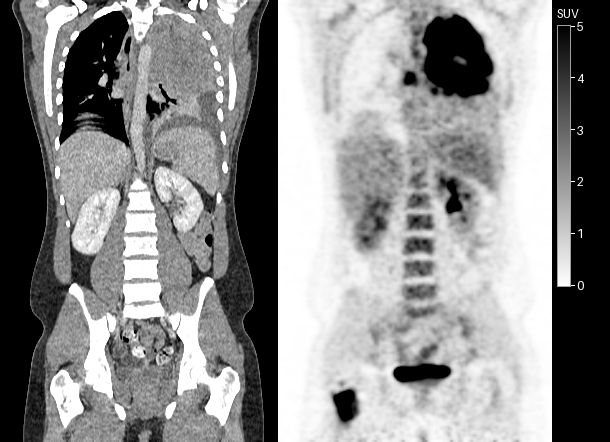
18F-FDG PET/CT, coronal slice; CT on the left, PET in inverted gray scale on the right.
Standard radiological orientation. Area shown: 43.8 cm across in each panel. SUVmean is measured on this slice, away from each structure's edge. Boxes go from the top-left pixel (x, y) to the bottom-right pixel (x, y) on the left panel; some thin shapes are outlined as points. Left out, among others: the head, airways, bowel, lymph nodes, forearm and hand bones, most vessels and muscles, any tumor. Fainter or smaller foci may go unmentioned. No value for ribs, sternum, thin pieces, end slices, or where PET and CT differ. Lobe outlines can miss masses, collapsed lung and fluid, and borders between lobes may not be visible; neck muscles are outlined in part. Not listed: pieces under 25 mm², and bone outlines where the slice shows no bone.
The plane lies in the middle of the trunk.
[{"structure": "right adrenal gland", "location": "(114, 174) to (123, 184)"}, {"structure": "urinary bladder", "location": "(118, 371) to (123, 375)"}, {"structure": "left kidney", "location": "(154, 167) to (202, 231)", "uptake": "SUVmean 2.7"}, {"structure": "right kidney", "location": "(71, 187) to (119, 254)", "uptake": "SUVmean 2.8"}, {"structure": "liver", "location": "(60, 127) to (127, 222)", "uptake": "SUVmean 2.0"}, {"structure": "left lower lobe", "location": "outline (162, 92) (164, 92) (168, 99) (175, 99) (175, 104) (168, 100) (166, 103) (168, 105) (167, 108) (164, 106) (159, 113) (153, 111) (153, 117) (150, 119) (146, 111) (147, 99) (150, 97) (154, 103) (157, 103) (159, 109) (160, 105) (166, 102) (166, 97)"}, {"structure": "right lower lobe", "location": "(60, 77) to (127, 143) and (109, 73) to (113, 78)", "uptake": "SUVmean 0.6"}, {"structure": "right middle lobe", "location": "(62, 81) to (90, 93)"}, {"structure": "right upper lobe", "location": "(62, 11) to (127, 83)", "uptake": "SUVmean 0.5"}, {"structure": "spleen", "location": "(159, 127) to (217, 194)", "uptake": "SUVmean 2.5"}, {"structure": "stomach", "location": "(154, 140) to (176, 162)", "uptake": "SUVmean 2.5"}, {"structure": "aorta", "location": "(129, 45) to (151, 169)", "uptake": "SUVmean 1.8"}, {"structure": "inferior vena cava", "location": "(123, 159) to (125, 164)"}, {"structure": "left gluteus medius", "location": "(201, 288) to (239, 364)", "uptake": "SUVmean 0.8"}, {"structure": "right gluteus medius", "location": "(46, 294) to (81, 377)", "uptake": "SUVmean 0.8"}, {"structure": "left gluteus minimus", "location": "(203, 343) to (216, 366)", "uptake": "SUVmean 0.8"}, {"structure": "right gluteus minimus", "location": "outline (84, 333) (89, 339) (85, 359) (78, 368) (65, 370) (79, 355)", "uptake": "SUVmean 0.8"}, {"structure": "left iliopsoas", "location": "(154, 200) to (198, 310)", "uptake": "SUVmean 0.7"}, {"structure": "right iliopsoas", "location": "(82, 208) to (125, 316)", "uptake": "SUVmean 0.8"}, {"structure": "left ilium and acetabulum", "location": "outline (205, 277) (210, 277) (213, 282) (200, 307) (196, 326) (197, 344) (205, 362) (202, 368) (198, 368) (192, 373) (197, 380) (195, 387) (184, 389) (178, 394) (179, 371) (182, 354) (184, 353) (184, 343) (177, 330) (181, 315) (190, 317) (193, 314)", "uptake": "SUVmean 1.4"}, {"structure": "left inferior pubic (ischiopubic) ramus and ischium", "location": "(164, 403) to (174, 419)"}, {"structure": "right ilium and acetabulum", "location": "outline (73, 283) (80, 288) (91, 316) (95, 320) (103, 317) (106, 320) (108, 338) (103, 346) (103, 353) (108, 365) (110, 398) (106, 392) (93, 387) (96, 378) (84, 366) (90, 349) (91, 335) (81, 303) (69, 291)", "uptake": "SUVmean 1.3"}, {"structure": "right inferior pubic (ischiopubic) ramus and ischium", "location": "(114, 405) to (125, 419)"}, {"structure": "sacrum", "location": "(123, 303) to (163, 317) and (170, 315) to (177, 327) and (109, 315) to (114, 329)", "uptake": "SUVmean 2.8"}, {"structure": "left clavicle", "location": "(189, 0) to (196, 10)"}, {"structure": "right clavicle", "location": "(72, 0) to (85, 12)", "uptake": "SUVmean 0.6"}, {"structure": "left femur", "location": "(190, 365) to (239, 424)", "uptake": "SUVmean 0.8"}, {"structure": "right femur", "location": "(50, 371) to (82, 426) and (84, 371) to (97, 385)", "uptake": "SUVmean 1.0 outside the focus"}, {"structure": "left humerus", "location": "(217, 0) to (246, 12)", "uptake": "SUVmean 0.3"}, {"structure": "right humerus", "location": "(37, 0) to (47, 8)"}, {"structure": "left scapula", "location": "(228, 62) to (235, 109) and (217, 7) to (233, 23) and (200, 0) to (206, 10)", "uptake": "SUVmean 1.3"}, {"structure": "right scapula", "location": "outline (59, 4) (66, 4) (67, 6) (75, 4) (77, 14) (71, 20) (62, 23) (56, 32) (50, 64) (51, 113) (48, 115) (45, 104) (43, 74) (45, 41) (48, 31) (46, 15) (48, 11) (51, 11) (53, 7)", "uptake": "SUVmean 1.3"}, {"structure": "vertebrae (parts of 9 levels)", "location": "(128, 0) to (136, 3) and (150, 0) to (160, 5) and (121, 2) to (156, 23) and (133, 22) to (148, 36) and (131, 180) to (145, 188) and (128, 191) to (153, 209) and (124, 214) to (155, 231) and (123, 236) to (156, 256) and (123, 260) to (156, 278) and (123, 283) to (160, 302)", "uptake": "SUVmean 3.2"}, {"structure": "right ribs", "location": "(93, 4) to (121, 18) and (71, 32) to (78, 40) and (62, 47) to (67, 55) and (59, 62) to (63, 70) and (57, 79) to (61, 87) and (57, 96) to (61, 104) and (58, 114) to (61, 124) and (55, 137) to (58, 149) and (55, 167) to (59, 177) and (60, 195) to (62, 203) and (67, 221) to (68, 226)"}, {"structure": "left ribs", "location": "(155, 7) to (166, 14) and (180, 15) to (194, 21) and (203, 32) to (209, 38) and (211, 47) to (216, 55) and (214, 62) to (219, 70) and (217, 77) to (222, 85) and (217, 92) to (221, 102) and (217, 109) to (221, 121) and (222, 133) to (225, 143) and (222, 161) to (226, 171) and (217, 193) to (219, 201)"}]
On PET there is increased uptake at (115, 363) to (171, 381), in or next to the urinary bladder (peak above SUV 5, the top of the scale). Increased uptake in or close to the left kidney lies at (162, 178) to (183, 213) and (186, 195) to (190, 198); brightest of these: peak above SUV 5, the top of the scale. On PET there is increased uptake at (85, 238) to (89, 241), (96, 202) to (100, 207) and (97, 217) to (104, 229), in or next to the right kidney (brightest of these: peak SUV 4.5 in this picture).
An area of increased uptake lies in the chest, left of the midline, next to the aorta, covering (143, 13) to (214, 100); peak above SUV 5, the top of the scale. There is a focus of increased uptake in the right femur (peak above SUV 5, the top of the scale), at (55, 390) to (77, 420). A focus of increased uptake lies in the chest, near the midline, next to the aorta, at (124, 71) to (138, 85); peak above SUV 5, the top of the scale. A focus of increased uptake lies in the chest, near the midline, next to the aorta, at (133, 39) to (139, 57); peak SUV 4.3 in this picture.